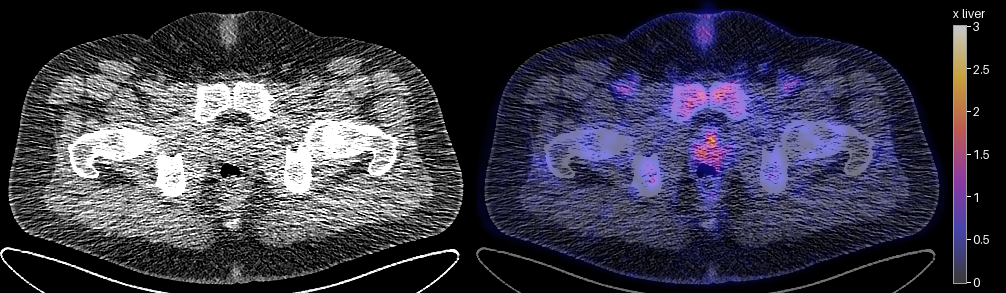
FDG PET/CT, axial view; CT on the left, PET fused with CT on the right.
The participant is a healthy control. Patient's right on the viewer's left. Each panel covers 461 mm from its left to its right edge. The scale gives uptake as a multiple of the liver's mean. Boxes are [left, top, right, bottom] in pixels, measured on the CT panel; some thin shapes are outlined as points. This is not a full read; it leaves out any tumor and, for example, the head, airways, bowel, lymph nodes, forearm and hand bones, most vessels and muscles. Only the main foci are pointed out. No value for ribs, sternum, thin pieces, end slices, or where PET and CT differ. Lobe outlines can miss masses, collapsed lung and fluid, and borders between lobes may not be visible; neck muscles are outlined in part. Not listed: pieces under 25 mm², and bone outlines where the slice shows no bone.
The slice passes through the pelvis.
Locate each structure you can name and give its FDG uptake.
The left femoral vein is at [301, 83, 308, 89]. The left gluteus maximus is at [259, 164, 425, 245], mean uptake 0.2 times the liver's. The right gluteus maximus is at [53, 178, 209, 248], mean uptake 0.2 times the liver's. The left iliopsoas is at [324, 83, 360, 117], mean uptake 0.3 times the liver's. Right iliopsoas, [107, 89, 137, 117], mean uptake 0.2 times the liver's. The left ischium is at [283, 144, 315, 194], mean uptake 0.6 times the liver's. Left pubic bone, [233, 83, 274, 120], mean uptake 1.1 times the liver's. Right pubic bone, [193, 84, 231, 123], mean uptake 1.1 times the liver's. The right ischium is at [156, 152, 186, 197], mean uptake 0.6 times the liver's. Coccyx or lowest sacrum: [227, 220, 237, 226]. Left femur [304, 118, 397, 174]: mean uptake 0.3 times the liver's. The right femur is at [68, 128, 158, 177], mean uptake 0.4 times the liver's.